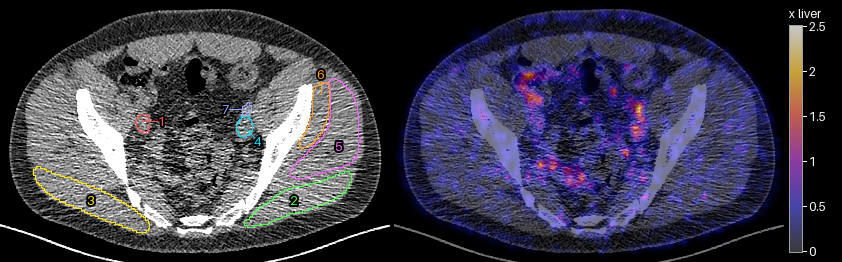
[18F]FDG PET/CT, axial slice; left: CT; right: fused PET/CT.
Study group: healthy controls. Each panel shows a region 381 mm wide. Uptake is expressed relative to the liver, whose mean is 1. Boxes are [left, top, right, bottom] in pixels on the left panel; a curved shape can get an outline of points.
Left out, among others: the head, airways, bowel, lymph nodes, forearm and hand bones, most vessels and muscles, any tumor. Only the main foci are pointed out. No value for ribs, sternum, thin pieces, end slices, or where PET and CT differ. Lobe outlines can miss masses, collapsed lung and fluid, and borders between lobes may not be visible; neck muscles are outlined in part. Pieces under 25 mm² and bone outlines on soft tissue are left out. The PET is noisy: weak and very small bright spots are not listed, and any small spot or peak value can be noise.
The slice passes through the pelvis.
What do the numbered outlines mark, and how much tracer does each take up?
1: right external iliac vein
2: left gluteus maximus, mean uptake 0.2 times the liver's
3: right gluteus maximus, mean uptake 0.2 times the liver's
4: left external iliac vein, mean uptake 1.1 times the liver's
5: left gluteus medius, mean uptake 0.3 times the liver's
6: left gluteus minimus, mean uptake 0.2 times the liver's
7: left external iliac artery
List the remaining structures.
Right external iliac artery: [135, 100, 143, 115]
Right gluteus medius: [29, 83, 109, 182]; mean uptake 0.3 times the liver's
Right gluteus minimus: outline 59,80 68,83 72,89 78,124 97,146 100,158 76,147 62,127 58,107; mean uptake 0.3 times the liver's
Left iliopsoas: [252, 60, 308, 130]; mean uptake 0.2 times the liver's
Right iliopsoas: [76, 65, 132, 130]; mean uptake 0.2 times the liver's
Left ilium: outline 309,83 311,104 305,130 292,143 255,204 247,210 246,199 258,182 267,136 292,110 299,88; mean uptake 0.3 times the liver's
Right ilium: outline 81,88 89,92 98,115 120,132 126,182 116,175 101,149 82,128 76,99 76,92 and [127, 188, 138, 207]; mean uptake 0.4 times the liver's
Sacrum: [178, 216, 211, 233] and [215, 200, 246, 225] and [144, 205, 171, 227]; mean uptake 0.3 times the liver's